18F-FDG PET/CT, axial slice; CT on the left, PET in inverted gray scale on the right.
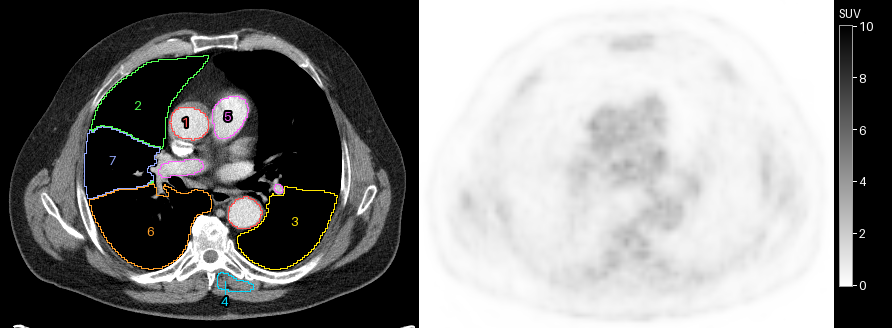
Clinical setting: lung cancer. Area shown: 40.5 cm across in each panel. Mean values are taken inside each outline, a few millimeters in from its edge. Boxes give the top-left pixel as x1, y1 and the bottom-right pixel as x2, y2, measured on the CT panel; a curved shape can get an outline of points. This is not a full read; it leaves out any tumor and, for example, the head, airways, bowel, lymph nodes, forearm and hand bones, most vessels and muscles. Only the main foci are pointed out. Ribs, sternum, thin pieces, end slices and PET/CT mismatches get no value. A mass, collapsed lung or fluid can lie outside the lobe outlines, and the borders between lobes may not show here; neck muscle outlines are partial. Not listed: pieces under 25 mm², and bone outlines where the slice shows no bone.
Chest.
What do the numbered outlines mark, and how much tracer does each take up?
1: aorta, SUVmean 2.3
2: right upper lobe, SUVmean 0.3
3: left lower lobe, SUVmean 0.6
4: left deep back muscles, SUVmean 1.2
5: pulmonary artery, SUVmean 2.0
6: right lower lobe, SUVmean 0.7
7: right middle lobe, SUVmean 0.6
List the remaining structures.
Left upper lobe: x1=214 y1=50 x2=340 y2=194; SUVmean 0.5
Right deep back muscles: x1=169 y1=272 x2=205 y2=294; SUVmean 1.1
Left scapula: x1=359 y1=186 x2=375 y2=212
Right scapula: outline 43,194 51,199 62,220 80,236 66,230 47,210 42,201
Sternum: x1=191 y1=34 x2=237 y2=50
Vertebrae (parts of two levels): x1=177 y1=215 x2=243 y2=279 and x1=208 y1=272 x2=214 y2=283; SUVmean 2.0
Right ribs: x1=92 y1=76 x2=119 y2=108 and outline 78,187 82,190 86,206 90,210 97,243 103,254 92,240 81,217 and outline 190,243 192,255 173,279 154,282 138,282 134,279 134,276 147,275 170,266 182,256
Left ribs: x1=300 y1=62 x2=322 y2=86 and x1=341 y1=144 x2=350 y2=206 and outline 229,241 239,255 266,272 291,272 317,260 308,271 290,282 249,279 229,256